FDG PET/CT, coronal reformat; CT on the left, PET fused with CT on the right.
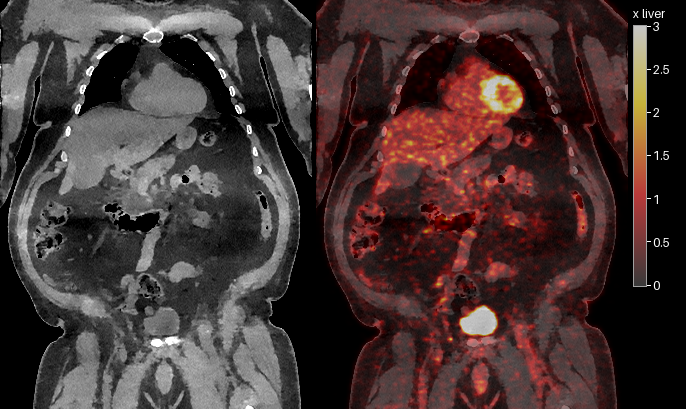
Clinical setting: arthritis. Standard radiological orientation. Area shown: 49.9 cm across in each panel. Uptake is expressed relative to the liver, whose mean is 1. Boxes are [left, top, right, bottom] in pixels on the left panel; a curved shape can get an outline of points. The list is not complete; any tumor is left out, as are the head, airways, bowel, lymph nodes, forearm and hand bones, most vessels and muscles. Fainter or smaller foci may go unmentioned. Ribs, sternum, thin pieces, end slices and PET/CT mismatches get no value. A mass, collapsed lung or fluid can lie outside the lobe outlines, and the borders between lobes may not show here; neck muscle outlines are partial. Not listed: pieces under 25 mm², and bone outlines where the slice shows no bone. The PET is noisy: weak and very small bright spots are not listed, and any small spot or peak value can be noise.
The plane lies in the middle of the trunk.
Outlined structures:
- Bladder: [144, 308, 179, 334]; peak above the display maximum of 3 x liver
- Gallbladder: [83, 180, 95, 188]
- Liver: [58, 108, 190, 193]; here 0.9 times the whole liver's mean
- Middle lobe of the right lung: [79, 70, 125, 113]; about 0.1 x liver
- Upper lobe of the left lung: outline 179,39 192,39 209,56 218,70 225,87 228,88 229,99 234,106 235,113 217,109 210,88 203,80 184,64 170,57 160,47 164,43 172,43; about 0.2 x liver
- Upper lobe of the right lung: [91, 43, 137, 74]; about 0.2 x liver
- Pancreas: outline 166,155 174,156 173,164 168,168 159,170 151,179 144,177 137,184 137,193 140,196 144,196 148,204 136,205 122,202 122,194 130,187 130,176 147,160; about 0.5 x liver
- Stomach with its contents: [175, 125, 196, 149]; about 0.7 x liver
- Heart muscle: [169, 76, 206, 113]; above the display maximum of 3 x liver
- Left ventricle: [178, 83, 203, 108]; about 1.5 x liver
- Right ventricle: [130, 64, 179, 115]; about 1.1 x liver
- Left external iliac or femoral artery: [204, 319, 212, 333]
- Left femoral vein: [197, 324, 211, 348]; about 0.8 x liver
- Right femoral vein: [119, 345, 123, 352]
- Portal or splenic vein: [158, 171, 163, 173] and [143, 178, 148, 180]
- Left iliopsoas muscle: [218, 300, 233, 349]; about 0.2 x liver
- Left pubic bone near the pubic tubercle: [166, 335, 179, 344]
- Right pubic bone near the pubic tubercle: [151, 339, 160, 345]
- Left femur: [245, 403, 254, 408]
- Left humerus: [309, 84, 311, 95]
- Sternum: [144, 28, 162, 42]
- Right ribs: [116, 36, 121, 42] and [96, 51, 106, 58] and [86, 66, 93, 74] and [80, 85, 84, 93] and [75, 105, 79, 113] and [65, 128, 69, 135] and [61, 151, 65, 160]
- Left ribs: [185, 34, 196, 40] and [206, 53, 213, 59] and [218, 69, 225, 78] and [229, 86, 234, 95] and [235, 105, 241, 113] and [247, 125, 250, 134] and [253, 146, 256, 154] and [257, 166, 260, 173]